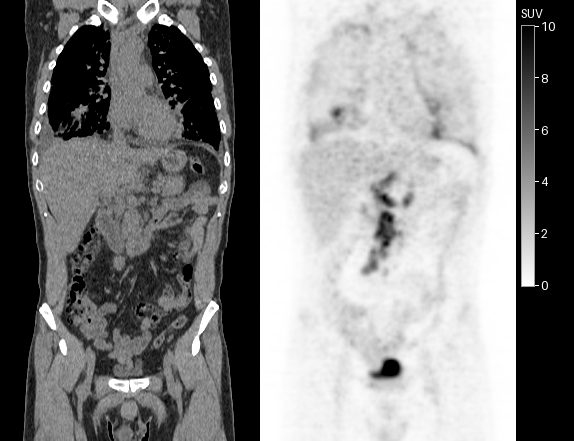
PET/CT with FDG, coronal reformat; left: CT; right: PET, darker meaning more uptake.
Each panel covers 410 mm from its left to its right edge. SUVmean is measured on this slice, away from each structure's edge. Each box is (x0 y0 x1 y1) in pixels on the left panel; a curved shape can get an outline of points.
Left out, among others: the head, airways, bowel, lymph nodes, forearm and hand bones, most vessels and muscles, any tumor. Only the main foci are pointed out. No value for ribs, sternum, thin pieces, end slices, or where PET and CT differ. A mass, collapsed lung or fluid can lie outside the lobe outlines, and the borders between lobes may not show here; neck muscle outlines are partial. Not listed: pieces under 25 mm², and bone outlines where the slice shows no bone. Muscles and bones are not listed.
The plane lies in the middle of the trunk.
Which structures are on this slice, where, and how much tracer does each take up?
Urinary bladder (113 366 141 376): peak above SUV 10, the top of the scale. The liver is at (39 139 169 252), SUVmean 2.1 outside the focus. Right upper lobe (57 32 110 83): SUVmean 1.5. Pancreas (156 176 184 196): SUVmean 1.4. The stomach is at (160 148 185 172), SUVmean 2.1. The left thyroid lobe is at (131 0 137 5). The right thyroid lobe is at (117 0 130 5). Myocardium outline 148,96 157,96 164,99 173,111 175,127 173,134 167,140 162,140 161,142 147,140 137,132 136,114 141,127 150,135 160,137 170,127 170,118 164,107 158,102 150,100: SUVmean 2.5. The right atrium is at (108 90 134 132), SUVmean 1.6. The left ventricle is at (136 98 169 136), SUVmean 2.1. Aorta, (117 38 143 98), SUVmean 1.6. Left femoral artery at (175 377 181 389). Left external iliac or femoral artery: (167 349 171 361). Right femoral artery: (76 385 81 393). The right external iliac or femoral artery is at (86 345 89 359). Left external iliac or femoral vein (163 355 174 387): SUVmean 1.2. Right external iliac or femoral vein, (83 351 94 389), SUVmean 0.8. The inferior vena cava is at (111 129 126 147) and (114 195 122 215). The portal and splenic vein is at (153 188 159 192). The pulmonary artery is at (136 66 153 85), SUVmean 1.6.
On PET there is increased uptake at (109 357 141 378), in or next to the urinary bladder (peak above SUV 10, the top of the scale).
Increased uptake at the edge of the liver covers (110 171 135 207) (peak above SUV 10, the top of the scale). A focus of increased uptake lies in the chest, right of the midline, at (71 107 83 123); peak SUV 7.6 in this picture. A focus of increased uptake lies in the chest, right of the midline, at (52 129 56 140); peak SUV 4.4 in this picture. Focal uptake in the chest, right of the midline, next to a right rib, at (88 24 109 35): peak SUV 4.2 in this picture. Focal uptake in the chest, left of the midline, at (147 41 155 52): peak SUV 3.5 in this picture. A focus of increased uptake lies in the chest, left of the midline, next to the pulmonary artery, at (156 81 158 85); peak SUV 3.0 in this picture.
There is also increased uptake at (103 210 140 273), (142 193 152 205) and (207 144 213 151) (brightest of these: peak above SUV 10, the top of the scale).